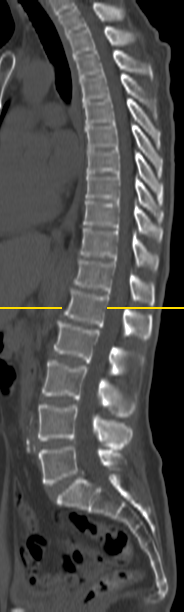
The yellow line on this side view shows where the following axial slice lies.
Level: L1.
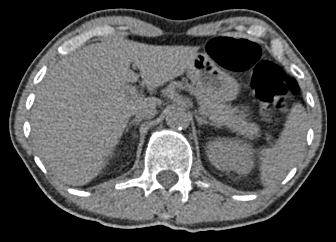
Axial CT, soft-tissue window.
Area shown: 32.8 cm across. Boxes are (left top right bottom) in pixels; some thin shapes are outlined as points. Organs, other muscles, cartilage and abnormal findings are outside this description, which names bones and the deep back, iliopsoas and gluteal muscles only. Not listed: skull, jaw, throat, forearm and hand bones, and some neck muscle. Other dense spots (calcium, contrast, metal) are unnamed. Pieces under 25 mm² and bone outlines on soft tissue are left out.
Labeled structures:
L1 vertebra: (115 130 191 201) and (195 181 208 186)
Left 8th rib: (291 65 302 76)
Left 9th rib: (306 93 313 104)
Left 10th rib: (308 130 311 143)
Left 11th rib: (283 168 294 183)
Left 12th rib: (234 194 256 200)
Right 8th rib: (34 67 45 81)
Right 9th rib: (26 94 33 107)
Right 10th rib: (24 122 30 135)
Right 11th rib: (35 156 45 172)
Right 12th rib: (68 190 88 195)
Left deep back muscles: (172 190 247 221)
Right deep back muscles: (92 191 160 217)